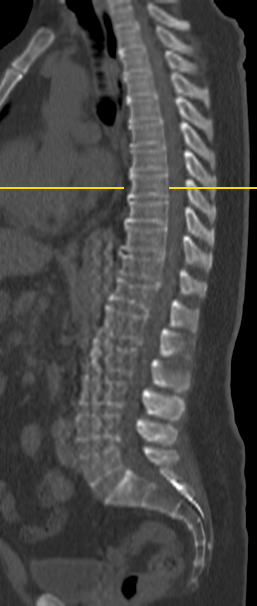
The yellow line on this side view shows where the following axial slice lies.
The slice is at T8.
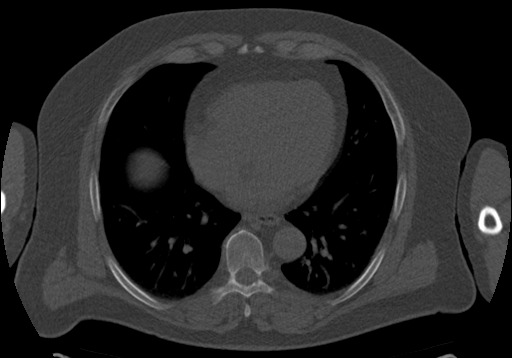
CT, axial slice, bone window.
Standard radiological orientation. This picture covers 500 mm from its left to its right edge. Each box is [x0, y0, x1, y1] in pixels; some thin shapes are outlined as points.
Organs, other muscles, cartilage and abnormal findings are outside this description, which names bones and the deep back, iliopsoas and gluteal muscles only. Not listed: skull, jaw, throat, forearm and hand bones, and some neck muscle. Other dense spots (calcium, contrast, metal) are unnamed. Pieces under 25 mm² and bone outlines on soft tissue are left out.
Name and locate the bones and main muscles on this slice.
Structures:
- Part of T7: [244, 304, 250, 315]
- T8 vertebra: [211, 230, 274, 303]
- Left 6th rib: outline 372,79 384,84 399,111 404,125 402,144 398,144 391,116
- Left 7th rib: [394, 175, 405, 220]
- Left 8th rib: outline 380,252 382,258 376,271 364,286 350,297 332,304 331,301 344,295 365,274
- Right 6th rib: outline 126,82 128,82 128,86 111,108 106,120 98,123 107,99
- Right 7th rib: [91, 173, 100, 220]
- Right 8th rib: outline 109,259 141,292 170,306 154,308 132,295 115,277
- Left humerus: [477, 205, 501, 235]
- Right humerus: [2, 192, 6, 209]
- Left deep back muscles: [252, 296, 305, 326]
- Right deep back muscles: [189, 295, 240, 324]